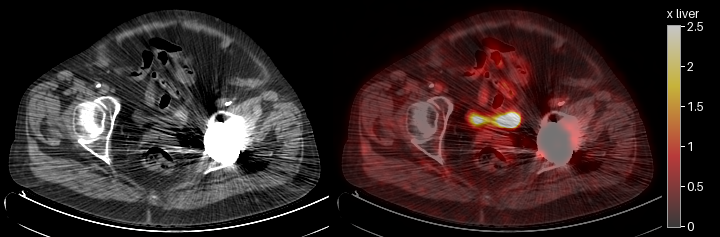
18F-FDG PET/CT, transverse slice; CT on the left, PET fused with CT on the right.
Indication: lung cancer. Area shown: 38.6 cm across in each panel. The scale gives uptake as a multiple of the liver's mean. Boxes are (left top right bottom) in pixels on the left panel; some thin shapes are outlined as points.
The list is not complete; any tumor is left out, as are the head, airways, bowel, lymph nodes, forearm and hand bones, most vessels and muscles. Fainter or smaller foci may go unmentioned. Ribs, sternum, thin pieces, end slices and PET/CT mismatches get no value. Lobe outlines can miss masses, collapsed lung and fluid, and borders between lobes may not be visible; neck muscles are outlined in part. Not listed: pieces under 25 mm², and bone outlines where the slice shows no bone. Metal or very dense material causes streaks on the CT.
The slice passes through the pelvis.
Urinary bladder: (178 116 184 120). Left external iliac or femoral artery at (223 98 232 105). Right external iliac or femoral artery: (94 81 100 87). Left external iliac or femoral vein at (217 100 223 106). The right external iliac or femoral vein is at (101 84 109 93). The left gluteus maximus is at outline 286,161 293,163 294,172 282,184 246,191 189,209 180,209 169,204 170,198 179,193 253,175, mean uptake 0.3 times the liver's. The right gluteus maximus is at (30 147 134 201), mean uptake 0.3 times the liver's. Left gluteus medius (272 115 297 159): mean uptake 0.3 times the liver's. Right gluteus medius (27 98 51 144): mean uptake 0.4 times the liver's. The left gluteus minimus is at (258 114 276 143). Right gluteus minimus at (48 113 58 133). Left iliopsoas at (229 96 265 113). Right iliopsoas: (72 81 94 96). The left hip bone is at (203 111 247 173), mean uptake 0.2 times the liver's. Right hip bone around the acetabulum, (79 97 119 163), mean uptake 0.3 times the liver's. The left femur is at (204 125 239 158), mean uptake 0.1 times the liver's. Right femur (72 101 105 138): mean uptake 0.2 times the liver's.
On PET there is increased uptake at (162 113 186 127), in or next to the urinary bladder (peak above 2.5 times the liver's mean, the top of the scale).
There is increased uptake at (139 116 150 123) (peak above 2.5 times the liver's mean, the top of the scale).